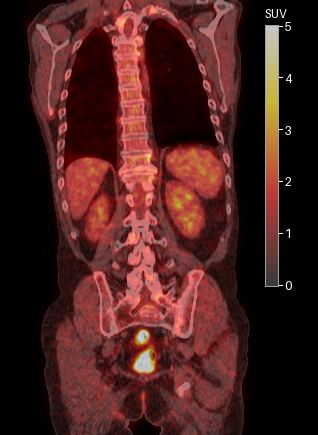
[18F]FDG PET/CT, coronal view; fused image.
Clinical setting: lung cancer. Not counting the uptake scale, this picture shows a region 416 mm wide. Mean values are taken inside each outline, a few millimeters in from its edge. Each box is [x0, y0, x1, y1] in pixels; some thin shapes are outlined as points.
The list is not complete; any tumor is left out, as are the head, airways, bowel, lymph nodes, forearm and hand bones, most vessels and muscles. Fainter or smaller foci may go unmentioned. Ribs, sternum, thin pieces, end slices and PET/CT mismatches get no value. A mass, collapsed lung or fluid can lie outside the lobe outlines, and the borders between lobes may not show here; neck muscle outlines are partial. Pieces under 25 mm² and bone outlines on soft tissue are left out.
The plane lies in the back part of the trunk.
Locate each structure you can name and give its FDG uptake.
Left kidney [164, 180, 204, 237]: SUVmean 2.1. Right kidney, [85, 195, 107, 239], SUVmean 2.2. Liver, [65, 157, 107, 218], SUVmean 1.9. Left lower lobe, [150, 73, 216, 145], SUVmean 0.3. Right lower lobe [64, 62, 116, 168]: SUVmean 0.6. Left upper lobe [145, 19, 200, 80]: SUVmean 0.5. The right upper lobe is at [70, 28, 112, 76], SUVmean 0.6. Spleen [165, 148, 222, 198]: SUVmean 2.0. Aorta: [142, 66, 149, 95]. Left deep back muscles [131, 0, 149, 10]: SUVmean 0.9. Right deep back muscles, [103, 0, 121, 18], SUVmean 1.0. The left gluteus maximus is at outline 229,337 232,337 235,343 235,361 229,391 217,408 208,409 220,414 220,425 217,434 202,434 188,411 184,415 178,415 173,410 173,407 176,403 183,403 187,409 194,409 201,404 199,392 202,384 219,386 222,383 219,375 213,372 206,362 218,355, SUVmean 0.8. Right gluteus maximus, [54, 321, 120, 434], SUVmean 0.8. Left gluteus medius [193, 276, 225, 351]: SUVmean 1.1. The right gluteus medius is at [73, 274, 97, 336], SUVmean 1.1. Left ilium [175, 268, 203, 336]: SUVmean 1.4. Left ischium at [176, 382, 189, 395]. Right ilium, [93, 270, 114, 336], SUVmean 1.3. Sacrum [113, 289, 177, 333]: SUVmean 1.4. Left clavicle: [197, 0, 207, 3]. Left scapula outline 215,0 224,0 232,6 228,9 227,12 223,12 219,17 213,32 214,48 216,51 219,66 219,78 224,94 224,111 221,110 223,94 218,76 217,58 212,46 211,39 200,31 200,28 204,28 205,26 207,26 209,22 214,20 216,16 216,11 214,8: SUVmean 0.8. Right scapula outline 37,24 44,26 51,42 58,47 67,39 65,46 59,48 53,58 48,96 51,113 48,110 48,86 52,65 52,49 38,31: SUVmean 0.8. Vertebrae (parts of 17 levels), [123, 0, 130, 8] and [115, 6, 152, 21] and [104, 11, 108, 14] and [129, 21, 138, 40] and [115, 22, 126, 40] and [115, 41, 137, 55] and [117, 56, 137, 72] and [117, 71, 139, 87] and [120, 86, 142, 104] and [120, 103, 145, 119] and [121, 120, 147, 136] and [121, 137, 150, 153] and [118, 154, 156, 173] and [122, 172, 153, 190] and [146, 191, 152, 203] and [126, 193, 133, 205] and [123, 210, 156, 243] and [148, 231, 165, 246] and outline 129,232 131,232 131,243 122,245 117,250 115,250 115,242 119,240 122,244 124,244 and [132, 240, 150, 263] and outline 151,251 153,251 154,259 151,266 151,280 146,278 146,274 142,269 139,280 134,282 129,274 142,261 148,268 150,267 and [128, 253, 133, 263] and [165, 259, 173, 267] and [113, 262, 119, 267] and [145, 272, 160, 291] and [127, 274, 141, 293] and [166, 277, 174, 286], SUVmean 1.8. Right ribs: [103, 24, 113, 31] and [112, 36, 116, 46] and [73, 41, 81, 51] and [65, 69, 70, 80] and [61, 90, 67, 100] and [58, 109, 64, 119] and [58, 124, 66, 134] and [57, 141, 63, 151] and [56, 157, 62, 168] and [58, 176, 63, 188] and [62, 201, 66, 211] and [70, 232, 74, 237]. Left ribs at [154, 7, 175, 20] and [140, 24, 147, 29] and [138, 37, 141, 46] and [187, 39, 194, 48] and [198, 64, 205, 74] and [203, 81, 210, 93] and [208, 99, 214, 110] and [211, 116, 218, 125] and [215, 133, 222, 143] and [223, 154, 229, 166] and [225, 174, 230, 186] and [226, 204, 229, 213].
Further areas of uptake in the abdomen or pelvis: [134, 351, 152, 370] and [137, 330, 147, 340]; highest among them: peak above SUV 5, the top of the scale.